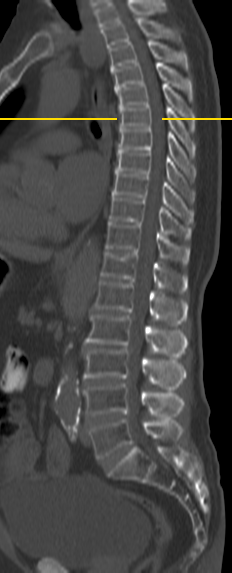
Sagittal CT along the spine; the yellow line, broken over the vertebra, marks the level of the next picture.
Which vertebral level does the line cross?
Level: T6.
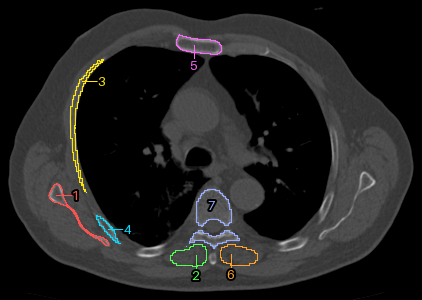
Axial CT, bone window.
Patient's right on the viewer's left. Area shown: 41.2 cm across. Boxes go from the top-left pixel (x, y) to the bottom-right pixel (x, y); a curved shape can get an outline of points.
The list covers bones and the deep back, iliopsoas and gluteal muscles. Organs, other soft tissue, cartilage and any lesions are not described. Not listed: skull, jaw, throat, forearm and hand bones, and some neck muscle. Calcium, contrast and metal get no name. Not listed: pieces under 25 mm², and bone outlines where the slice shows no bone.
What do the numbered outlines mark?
1: right scapula
2: right deep back muscles
3: right 4th rib
4: right 5th rib
5: sternum
6: left deep back muscles
7: T6 vertebra
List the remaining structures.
Part of T5: (209, 252) to (215, 263)
Left 3rd rib: (268, 51) to (296, 69)
Left 4th rib: (330, 129) to (337, 174)
Left 5th rib: (318, 192) to (332, 223)
Left 6th rib: (278, 238) to (306, 251)
Right 6th rib: (138, 244) to (165, 257)
Left scapula: outline (363, 171) (374, 179) (374, 184) (359, 193) (350, 213) (337, 226) (319, 238) (323, 230) (332, 227) (349, 211)